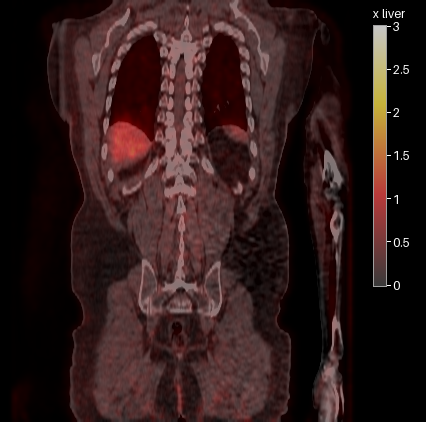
18F-FDG PET/CT, coronal slice; fused image.
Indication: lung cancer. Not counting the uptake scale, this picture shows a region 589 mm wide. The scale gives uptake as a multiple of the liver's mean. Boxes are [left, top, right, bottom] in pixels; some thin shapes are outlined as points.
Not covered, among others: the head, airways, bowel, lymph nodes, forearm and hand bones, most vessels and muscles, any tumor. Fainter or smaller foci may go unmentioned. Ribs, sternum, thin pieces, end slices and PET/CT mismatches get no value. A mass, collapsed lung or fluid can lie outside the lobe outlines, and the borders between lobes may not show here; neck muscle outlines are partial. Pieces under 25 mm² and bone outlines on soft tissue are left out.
The plane lies in the back part of the trunk.
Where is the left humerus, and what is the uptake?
At [323, 153, 338, 177]; about 0.1 x liver.
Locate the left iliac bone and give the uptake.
At [205, 263, 221, 315]; about 0.2 x liver.
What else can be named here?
Lower lobe of the right lung: [111, 38, 160, 140]; about 0.4 x liver
Right ribs: outline 147,22 152,22 152,24 155,25 154,30 142,30 141,33 135,33 134,37 129,37 128,40 128,34 133,30 133,28 138,28 139,25 146,25 and [154, 31, 165, 43] and [118, 44, 129, 55] and [161, 47, 168, 58] and [111, 63, 118, 71] and [162, 66, 168, 74] and [108, 78, 115, 90] and [161, 78, 167, 90] and [160, 94, 166, 105] and [106, 97, 110, 112] and [158, 113, 164, 121] and [103, 119, 107, 133] and [155, 131, 162, 140] and [102, 144, 106, 158] and [146, 159, 157, 177] and [108, 169, 112, 180] and [122, 188, 135, 196]
Sacrum: outline 177,272 182,272 184,277 181,280 185,284 195,284 196,288 201,288 201,296 205,300 209,300 209,315 202,315 201,312 198,312 197,300 185,290 182,283 179,283 173,293 170,293 169,296 162,300 160,312 152,312 151,315 150,300 154,299 159,288 164,288 165,284 174,283 and [167, 297, 190, 312]; about 0.2 x liver
Left gluteus maximus: [195, 288, 269, 421]; about 0.3 x liver
Liver: [108, 122, 150, 168]; here 1.0 times the whole liver's mean
Left gluteus medius: [222, 269, 237, 287]
Spleen: [224, 125, 247, 140]; about 0.5 x liver
Left paraspinal muscles: [185, 172, 229, 280] and [190, 6, 209, 40]; about 0.3 x liver
Right iliac bone: [139, 259, 156, 312]; about 0.2 x liver
Right scapula: outline 127,9 128,15 124,24 117,24 116,27 111,28 107,46 100,53 99,68 95,74 92,56 99,52 100,47 105,46 109,28 118,19 123,18
Vertebrae (parts of 15 levels): [185, 16, 187, 27] and [203, 25, 207, 30] and [180, 31, 190, 43] and [165, 38, 203, 55] and [168, 53, 179, 62] and [185, 53, 195, 65] and [170, 66, 174, 77] and [185, 66, 192, 77] and [169, 84, 173, 93] and [185, 84, 190, 93] and [185, 97, 190, 108] and [168, 100, 172, 108] and [165, 113, 173, 124] and [183, 113, 193, 133] and [162, 131, 175, 152] and [180, 131, 194, 155] and [161, 153, 198, 174] and [188, 166, 195, 180] and [162, 172, 168, 180] and [170, 175, 189, 193] and [164, 188, 168, 196] and [191, 188, 195, 196] and [177, 197, 184, 212] and [178, 216, 184, 233] and [180, 238, 183, 252] and [178, 253, 182, 268]; about 0.3 x liver
Lower lobe of the left lung: [202, 34, 245, 130]; about 0.3 x liver
Right paraspinal muscles: [133, 184, 177, 280] and [162, 6, 183, 37]; about 0.3 x liver
Upper lobe of the right lung: [136, 38, 149, 43]
Right gluteus medius: [128, 266, 138, 283]
Left scapula: outline 234,0 237,0 239,12 244,13 255,28 259,38 259,49 262,53 267,53 268,62 265,74 261,68 257,34 251,30 245,18 235,18 231,5
Right gluteus maximus: [95, 281, 159, 421]; about 0.3 x liver
Left ribs: [215, 25, 243, 40] and [203, 38, 211, 46] and [240, 47, 248, 58] and [197, 53, 204, 62] and [241, 63, 249, 74] and [194, 66, 201, 77] and [243, 78, 249, 90] and [192, 78, 198, 93] and [246, 97, 250, 112] and [192, 97, 198, 105] and [194, 113, 201, 124] and [249, 119, 253, 130] and [195, 134, 202, 143] and [251, 141, 256, 155] and [202, 159, 212, 171] and [250, 169, 254, 180] and [235, 181, 241, 193]